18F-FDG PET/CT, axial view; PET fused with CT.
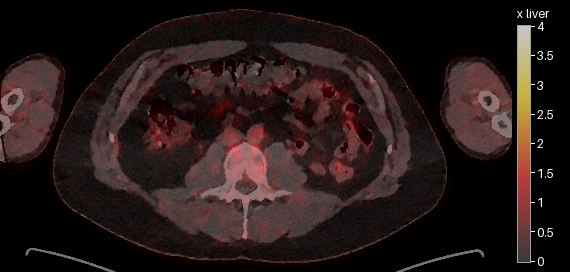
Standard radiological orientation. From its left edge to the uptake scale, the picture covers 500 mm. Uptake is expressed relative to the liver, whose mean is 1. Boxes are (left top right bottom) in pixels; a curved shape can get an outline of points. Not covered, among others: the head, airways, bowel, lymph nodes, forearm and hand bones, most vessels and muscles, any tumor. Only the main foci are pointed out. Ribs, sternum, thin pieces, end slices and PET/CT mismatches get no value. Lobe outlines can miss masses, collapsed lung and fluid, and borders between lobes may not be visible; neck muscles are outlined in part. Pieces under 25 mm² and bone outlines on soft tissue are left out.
The slice passes through the abdomen.
The aorta is at (245 125 263 143), about 0.9 x liver. The IVC is at (218 128 241 144), about 0.7 x liver. Left paraspinal muscles (251 196 327 241): about 0.2 x liver. The right paraspinal muscles are at (164 200 240 239), about 0.3 x liver. The left psoas muscle is at (266 145 303 185), about 0.2 x liver. The right psoas muscle is at (188 148 222 187), about 0.3 x liver. Vertebra outline 241,144 261,151 266,165 266,183 272,190 283,191 272,198 264,196 261,200 253,198 248,202 244,238 241,201 238,198 229,201 226,196 221,198 217,193 210,193 226,183 224,162 227,153: about 0.7 x liver. Right rib: (109 134 113 142). Left rib at (388 146 391 153).